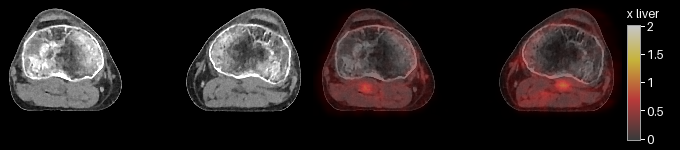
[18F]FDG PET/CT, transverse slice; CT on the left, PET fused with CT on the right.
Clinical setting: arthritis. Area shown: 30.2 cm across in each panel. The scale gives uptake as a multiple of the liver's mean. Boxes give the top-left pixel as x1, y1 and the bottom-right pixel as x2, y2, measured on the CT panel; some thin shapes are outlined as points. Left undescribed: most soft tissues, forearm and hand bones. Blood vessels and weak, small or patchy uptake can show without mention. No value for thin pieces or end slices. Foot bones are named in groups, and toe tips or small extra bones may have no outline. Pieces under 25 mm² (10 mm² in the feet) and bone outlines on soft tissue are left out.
Knee region.
Left tibia x1=209 y1=23 x2=289 y2=82: about 0.1 x liver. Right tibia, x1=23 y1=23 x2=103 y2=79, about 0.1 x liver.